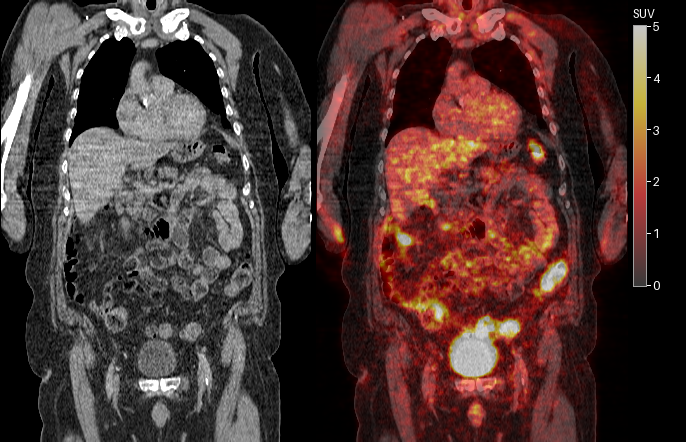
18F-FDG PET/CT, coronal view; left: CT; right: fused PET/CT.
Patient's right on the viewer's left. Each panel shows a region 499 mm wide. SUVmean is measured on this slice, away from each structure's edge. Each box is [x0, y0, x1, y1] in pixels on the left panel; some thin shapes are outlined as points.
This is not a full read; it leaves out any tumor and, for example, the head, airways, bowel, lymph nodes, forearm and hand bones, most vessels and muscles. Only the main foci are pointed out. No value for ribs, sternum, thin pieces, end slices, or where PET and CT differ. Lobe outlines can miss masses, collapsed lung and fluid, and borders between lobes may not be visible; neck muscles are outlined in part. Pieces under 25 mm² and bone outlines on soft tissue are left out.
The plane lies in the middle of the trunk.
Outlined structures:
Urinary bladder: [138, 341, 174, 377]; peak above SUV 5, the top of the scale
Liver: [68, 127, 177, 222]; SUVmean 2.2
Right lower lobe: [69, 133, 78, 145]
Right middle lobe: [72, 88, 123, 134]; SUVmean 0.3
Left upper lobe: [157, 39, 229, 126]; SUVmean 0.4
Right upper lobe: [80, 37, 134, 89]; SUVmean 0.4
Pancreas: [127, 189, 156, 220] and [158, 167, 177, 179]; SUVmean 1.0
Stomach: [171, 140, 204, 162]; SUVmean 0.9
Myocardium: [159, 94, 205, 138]; SUVmean 1.9
Right atrium: [115, 88, 140, 134]; SUVmean 1.4
Left ventricle: [172, 99, 199, 132]; SUVmean 2.2
Right ventricle: [136, 88, 172, 141]; SUVmean 1.7
Aorta: [130, 62, 148, 100]; SUVmean 1.4
Left external iliac or femoral artery: [197, 352, 211, 387]
Right femoral artery: [106, 363, 112, 392]
Left femoral vein: [197, 367, 203, 387]
Right femoral vein: [113, 375, 118, 390]
Portal and splenic vein: [133, 182, 170, 192]
Pulmonary artery: [151, 75, 172, 89]; SUVmean 1.7
Left iliopsoas: [221, 328, 239, 362]
Right iliopsoas: [89, 356, 92, 362]
Left pubic bone near the pubic tubercle: [160, 376, 179, 390]; SUVmean 1.8
Right pubic bone near the pubic tubercle: [139, 380, 157, 390]; SUVmean 1.8
Left clavicle: [161, 9, 188, 33]; SUVmean 1.3
Right clavicle: [106, 9, 143, 35]; SUVmean 1.1
Right humerus: outline 27,73 31,75 28,91 4,161 2,173 1,129 12,111 19,86; SUVmean 0.5
Right ribs: [115, 26, 126, 40] and [100, 36, 107, 42] and [88, 51, 93, 59] and [77, 69, 82, 78] and [73, 90, 78, 98] and [71, 109, 75, 117] and [65, 129, 70, 139] and [62, 161, 65, 171] and [63, 185, 68, 198] and [63, 208, 67, 214]
Left ribs: [179, 24, 189, 40] and [194, 36, 203, 42] and [209, 52, 215, 59] and [216, 69, 222, 76] and [221, 88, 226, 96] and [226, 105, 231, 115] and [233, 124, 239, 134] and [243, 157, 248, 169] and [243, 182, 248, 194] and [250, 200, 252, 207]
Increased uptake in or close to the urinary bladder lies at [133, 318, 179, 375]; peak above SUV 5, the top of the scale.
There is a focus of increased uptake in the lower chest or upper abdomen, left of the midline (peak above SUV 5, the top of the scale), at [214, 144, 225, 156].
There is also increased uptake at [225, 260, 249, 289], [115, 303, 127, 319] and [80, 232, 94, 244] (brightest of these: peak above SUV 5, the top of the scale), outside the named organs. Uptake is also increased at [182, 320, 203, 334] (peak above SUV 5, the top of the scale).